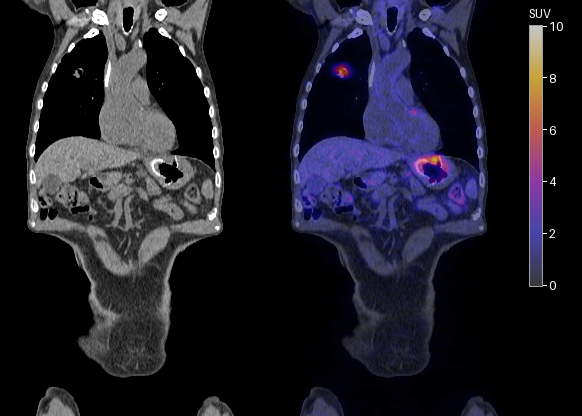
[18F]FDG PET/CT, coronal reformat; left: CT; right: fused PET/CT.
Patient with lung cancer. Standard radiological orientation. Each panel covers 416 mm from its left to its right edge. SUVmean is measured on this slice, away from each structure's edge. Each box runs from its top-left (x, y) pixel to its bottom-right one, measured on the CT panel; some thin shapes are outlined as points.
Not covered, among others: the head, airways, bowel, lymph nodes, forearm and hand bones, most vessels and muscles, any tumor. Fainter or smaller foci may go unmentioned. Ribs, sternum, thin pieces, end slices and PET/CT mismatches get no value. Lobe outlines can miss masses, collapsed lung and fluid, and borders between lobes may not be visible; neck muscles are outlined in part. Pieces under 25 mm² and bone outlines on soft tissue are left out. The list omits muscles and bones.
The plane lies in the middle of the trunk.
The gallbladder is at (42, 174) to (60, 194), SUVmean about 2.0, similar to the liver. Liver, (35, 137) to (140, 186) and (104, 171) to (120, 183) and (39, 189) to (44, 194), SUVmean about 2.0. Left lower lobe, (172, 112) to (213, 168), SUVmean about 0.2, well below the liver. Right lower lobe, (34, 109) to (89, 160), SUVmean about 0.3, well below the liver. Right middle lobe, (43, 86) to (103, 138), SUVmean about 0.3, well below the liver. Left upper lobe, (143, 30) to (208, 140), SUVmean about 0.3, well below the liver. Right upper lobe (48, 34) to (106, 93): SUVmean about 0.4, well below the liver. Pancreas, (107, 184) to (130, 200) and (145, 176) to (160, 194), SUVmean about 1.3, below the liver. The spleen is at (201, 180) to (211, 198), SUVmean about 2.0, similar to the liver. The stomach is at (149, 156) to (192, 188), SUVmean about 3.1; in or next to it: peak SUV 8.2 in this picture. Left thyroid lobe: (134, 6) to (139, 20). Right thyroid lobe at (116, 2) to (122, 27). The myocardium is at outline (147, 109) (164, 112) (174, 122) (176, 140) (171, 149) (153, 151) (142, 145) (137, 138) (134, 124) (140, 127) (146, 140) (153, 146) (163, 148) (172, 141) (172, 127) (158, 115) (147, 115) (145, 111), SUVmean about 1.8, similar to the liver. The right atrium is at (98, 101) to (130, 143), SUVmean about 1.2, below the liver. Left ventricle (135, 112) to (171, 147): SUVmean about 1.5, below the liver. Right ventricle, (121, 124) to (140, 145), SUVmean about 1.3, below the liver. The aorta is at (112, 51) to (146, 119), SUVmean about 1.4, below the liver. Portal and splenic vein at (84, 167) to (89, 170) and (126, 189) to (131, 192). Pulmonary artery (132, 79) to (148, 104): SUVmean about 1.4, below the liver.
Focal uptake in the right lung field, in or next to the right upper lobe, at (68, 64) to (85, 76): peak SUV 6.8 in this picture.